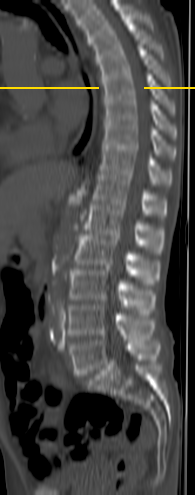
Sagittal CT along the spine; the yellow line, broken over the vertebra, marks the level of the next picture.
The slice is at T8.
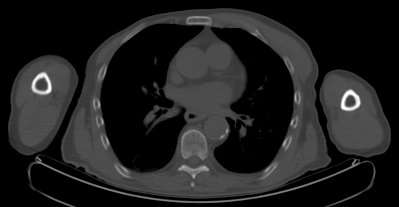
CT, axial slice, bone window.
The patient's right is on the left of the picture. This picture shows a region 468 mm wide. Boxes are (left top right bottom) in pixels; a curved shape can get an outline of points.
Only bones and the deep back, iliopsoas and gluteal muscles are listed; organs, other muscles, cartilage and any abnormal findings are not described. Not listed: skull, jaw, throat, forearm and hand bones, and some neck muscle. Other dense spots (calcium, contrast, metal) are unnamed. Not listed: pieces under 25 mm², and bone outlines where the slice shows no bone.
Structures:
T8 vertebra: (181 130 207 159) and (178 165 208 177)
Left 3rd rib: (252 30 266 42)
Left 4th rib: (284 57 293 73)
Left 5th rib: (294 92 300 104)
Left 6th rib: (291 117 297 128)
Left 7th rib: (282 136 291 149)
Left 8th rib: (260 162 276 178)
Right 3rd rib: (121 28 140 42)
Right 4th rib: (98 65 105 81)
Right 5th rib: (93 98 99 110)
Right 6th rib: (96 117 103 128)
Right 7th rib: (101 135 109 149)
Right 8th rib: (114 164 130 177)
Sternum: (186 16 211 24)
Left humerus: (340 89 360 111)
Right humerus: (31 71 51 95)
Left deep back muscles: (197 174 227 188)
Right deep back muscles: (160 172 189 187)